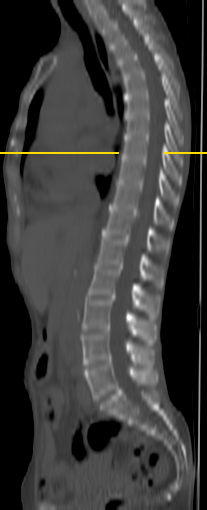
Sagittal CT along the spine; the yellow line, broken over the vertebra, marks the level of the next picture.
The slice is at T9.
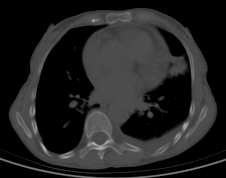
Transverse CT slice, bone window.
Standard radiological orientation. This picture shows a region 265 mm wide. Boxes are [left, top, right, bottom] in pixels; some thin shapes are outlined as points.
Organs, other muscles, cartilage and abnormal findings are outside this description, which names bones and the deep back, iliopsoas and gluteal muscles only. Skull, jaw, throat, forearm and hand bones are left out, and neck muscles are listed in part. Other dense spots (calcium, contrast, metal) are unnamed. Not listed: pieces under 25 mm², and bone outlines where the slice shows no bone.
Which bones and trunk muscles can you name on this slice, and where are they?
On this slice:
- Part of T8: [98, 151, 103, 157]
- T9 vertebra: outline 96,111 108,119 110,137 121,147 121,153 108,146 101,150 91,148 80,156 80,151 88,143 100,146 109,138 101,130 90,137 86,135 87,118
- Left 4th rib: [183, 42, 193, 82]
- Left 5th rib: [190, 100, 194, 115]
- Left 6th rib: [182, 119, 189, 129]
- Left 7th rib: [174, 131, 180, 143]
- Left 8th rib: [152, 141, 170, 155]
- Left 9th rib: [121, 142, 142, 152]
- Right 4th rib: [38, 54, 46, 74]
- Right 5th rib: [31, 90, 35, 100]
- Right 6th rib: [30, 106, 34, 118]
- Right 7th rib: [32, 121, 37, 135]
- Right 8th rib: [41, 144, 50, 156]
- Right 9th rib: [60, 149, 78, 157]
- Sternum: [105, 13, 131, 23]
- Left scapula: [185, 107, 206, 137]
- Right scapula: [16, 112, 31, 138]
- Left deep back muscles: [105, 151, 137, 164]
- Right deep back muscles: [78, 152, 98, 165]